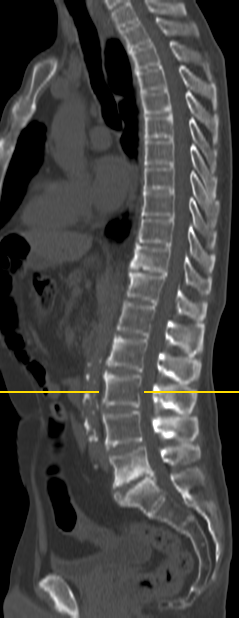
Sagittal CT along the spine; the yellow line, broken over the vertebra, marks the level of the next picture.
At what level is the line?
Level: L3.
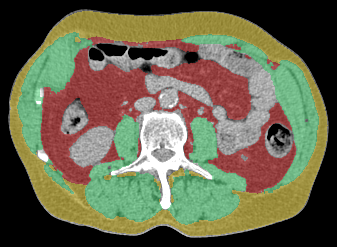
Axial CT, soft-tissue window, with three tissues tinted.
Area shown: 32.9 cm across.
Body composition at L3:
Red: visceral fat, 131 cm²
Green: skeletal muscle, 154 cm²
Yellow: subcutaneous fat, 141 cm²